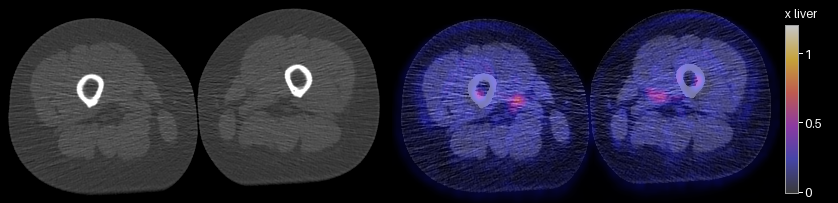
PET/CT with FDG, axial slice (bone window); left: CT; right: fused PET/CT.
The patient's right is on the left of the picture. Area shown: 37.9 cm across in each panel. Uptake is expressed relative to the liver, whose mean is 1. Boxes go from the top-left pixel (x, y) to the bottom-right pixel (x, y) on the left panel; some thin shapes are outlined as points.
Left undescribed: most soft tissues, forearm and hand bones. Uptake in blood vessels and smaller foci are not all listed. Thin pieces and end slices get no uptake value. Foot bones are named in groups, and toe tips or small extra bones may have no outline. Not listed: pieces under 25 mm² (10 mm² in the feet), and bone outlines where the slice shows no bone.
The slice passes through the thighs.
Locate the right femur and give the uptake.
At (76, 73) to (104, 107); mean uptake 0.2 times the liver's.
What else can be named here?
Left femur: (284, 63) to (312, 97); mean uptake 0.2 times the liver's